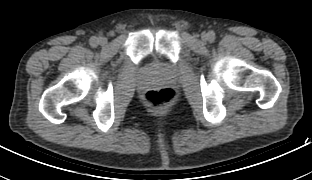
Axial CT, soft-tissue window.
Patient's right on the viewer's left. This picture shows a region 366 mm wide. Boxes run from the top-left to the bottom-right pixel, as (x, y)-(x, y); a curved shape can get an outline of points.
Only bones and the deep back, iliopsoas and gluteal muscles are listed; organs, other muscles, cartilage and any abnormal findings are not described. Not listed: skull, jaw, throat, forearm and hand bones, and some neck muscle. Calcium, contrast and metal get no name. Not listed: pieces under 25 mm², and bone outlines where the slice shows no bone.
Pelvic level.
[{"structure": "left ischium", "location": "(200, 76)-(225, 124)"}, {"structure": "left pubic bone", "location": "(155, 30)-(179, 61)"}, {"structure": "right pubic bone", "location": "(125, 30)-(153, 63)"}, {"structure": "right ischium", "location": "(93, 84)-(113, 131)"}, {"structure": "left femur", "location": "(212, 56)-(280, 107)"}, {"structure": "right femur", "location": "(39, 66)-(97, 123)"}, {"structure": "left gluteus maximus", "location": "(175, 107)-(284, 154)"}, {"structure": "right gluteus maximus", "location": "(32, 121)-(147, 153)"}, {"structure": "left iliopsoas", "location": "(220, 35)-(251, 58)"}, {"structure": "right iliopsoas", "location": "(63, 45)-(90, 65)"}]